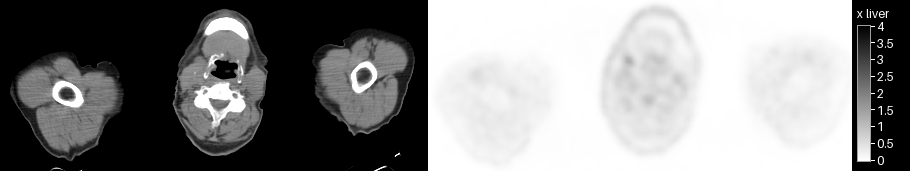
[18F]FDG PET/CT, transverse slice; CT on the left, PET in inverted gray scale on the right.
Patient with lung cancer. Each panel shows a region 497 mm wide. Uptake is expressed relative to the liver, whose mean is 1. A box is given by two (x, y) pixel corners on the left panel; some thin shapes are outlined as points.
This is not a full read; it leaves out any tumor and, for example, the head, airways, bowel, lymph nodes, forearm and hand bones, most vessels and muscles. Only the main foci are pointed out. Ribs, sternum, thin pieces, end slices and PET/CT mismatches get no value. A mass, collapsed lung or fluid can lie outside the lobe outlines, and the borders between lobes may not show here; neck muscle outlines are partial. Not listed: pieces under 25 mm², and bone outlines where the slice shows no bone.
Level of the middle cervical spine.
Left humerus (351, 61)-(376, 92): about 0.3 x liver. Right humerus (52, 81)-(82, 106): about 0.2 x liver. Cervical vertebrae (parts of two levels) (194, 84)-(244, 126) and (232, 99)-(241, 104): about 0.6 x liver.